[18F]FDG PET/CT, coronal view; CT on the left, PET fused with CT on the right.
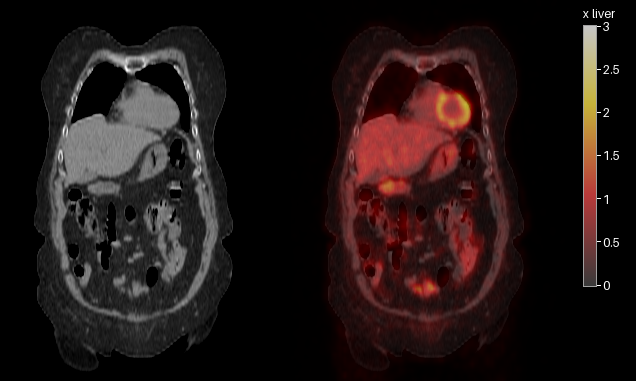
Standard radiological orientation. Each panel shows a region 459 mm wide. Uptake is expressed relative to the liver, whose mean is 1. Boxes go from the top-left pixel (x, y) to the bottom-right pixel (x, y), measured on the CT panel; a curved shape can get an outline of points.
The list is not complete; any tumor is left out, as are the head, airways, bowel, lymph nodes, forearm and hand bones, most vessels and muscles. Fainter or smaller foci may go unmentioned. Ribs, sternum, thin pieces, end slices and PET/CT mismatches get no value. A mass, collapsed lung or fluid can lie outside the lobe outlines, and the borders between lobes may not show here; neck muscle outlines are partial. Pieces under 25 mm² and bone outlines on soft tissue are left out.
The plane lies in the front part of the trunk.
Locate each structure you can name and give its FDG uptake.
Anatomy and uptake:
- Gallbladder: (77, 172) to (95, 183)
- Liver: (64, 112) to (159, 186); mean uptake on this slice 0.9 times the whole liver's mean
- Middle lobe of the right lung: (72, 81) to (119, 121); about 0.3 x liver
- Upper lobe of the left lung: outline (149, 66) (171, 66) (175, 74) (181, 78) (181, 83) (188, 97) (188, 130) (182, 127) (182, 103) (176, 94) (172, 90) (164, 90) (164, 87) (160, 86) (159, 83) (152, 83) (151, 80) (143, 80) (142, 77) (137, 77) (137, 72) (142, 72) (143, 69) (148, 69); about 0.2 x liver
- Upper lobe of the right lung: (87, 66) to (125, 83); about 0.2 x liver
- Stomach with its contents: (138, 144) to (169, 180) and (102, 184) to (119, 193); about 0.9 x liver
- Heart muscle: (148, 97) to (179, 127); up to 2.1 x liver
- Left ventricle: (154, 100) to (174, 124); about 1.1 x liver
- Right ventricle: (119, 84) to (157, 127); about 0.8 x liver
- Sternum: (124, 56) to (145, 74)
- Right ribs: (72, 97) to (76, 102) and (63, 125) to (67, 136)
- Left ribs: (191, 109) to (196, 118) and (193, 125) to (197, 136)